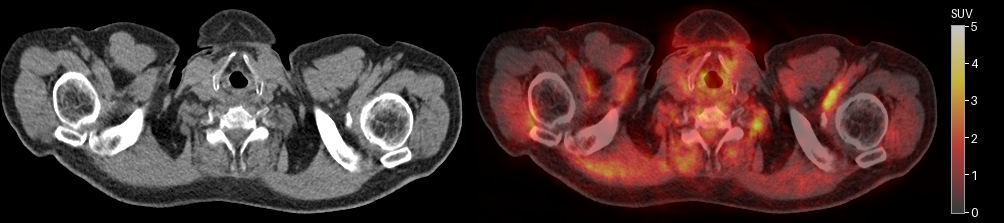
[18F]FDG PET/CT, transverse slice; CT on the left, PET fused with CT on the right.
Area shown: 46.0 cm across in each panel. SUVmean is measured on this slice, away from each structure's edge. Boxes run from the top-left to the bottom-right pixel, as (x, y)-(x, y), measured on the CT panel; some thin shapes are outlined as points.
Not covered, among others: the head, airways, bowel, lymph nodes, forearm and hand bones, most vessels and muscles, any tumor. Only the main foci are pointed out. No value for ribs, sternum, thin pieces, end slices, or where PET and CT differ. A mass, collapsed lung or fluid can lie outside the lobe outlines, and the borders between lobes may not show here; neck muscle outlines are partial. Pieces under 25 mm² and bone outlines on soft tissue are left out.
Lower neck.
[{"structure": "left deep back muscles (part)", "location": "(246, 144)-(271, 172)", "uptake": "SUVmean 1.7"}, {"structure": "right deep back muscles (part)", "location": "(195, 145)-(227, 171)", "uptake": "SUVmean 2.0 outside the focus"}, {"structure": "left clavicle", "location": "outline (316, 108) (332, 121) (341, 139) (359, 154) (356, 170) (342, 165) (327, 148) (318, 127)", "uptake": "SUVmean 0.7"}, {"structure": "right clavicle", "location": "(89, 109)-(144, 153)", "uptake": "SUVmean 1.0"}, {"structure": "left humerus", "location": "(360, 92)-(412, 150)", "uptake": "SUVmean 0.4"}, {"structure": "right humerus", "location": "(53, 71)-(100, 130)", "uptake": "SUVmean 0.6"}, {"structure": "left scapula", "location": "(380, 146)-(410, 167) and (346, 114)-(351, 126)", "uptake": "SUVmean 0.5"}, {"structure": "right scapula", "location": "(55, 125)-(91, 145)", "uptake": "SUVmean 0.8"}, {"structure": "cervical vertebrae (parts of two levels)", "location": "(218, 107)-(266, 128) and (202, 112)-(214, 125) and (262, 118)-(269, 125) and (255, 127)-(264, 131) and (239, 130)-(268, 152) and (206, 130)-(223, 140) and (209, 137)-(234, 154)", "uptake": "SUVmean 2.2"}]
Focal uptake in the left arm or shoulder, at (348, 83)-(365, 109): peak SUV 4.1 in this picture. There is a focus of increased uptake in the lower neck, far left of the midline (peak SUV 4.1 in this picture), at (275, 117)-(286, 135). There is a focus of increased uptake in the lower neck, left of the midline, in front of the spine (peak SUV 3.1 in this picture), at (246, 61)-(260, 86). Focal uptake in the right arm or shoulder, at (120, 168)-(137, 175): peak SUV 2.9 in this picture. A focus of increased uptake lies in the right arm or shoulder, at (55, 114)-(57, 127); peak SUV 2.8 in this picture. Focal uptake in the right deep back muscles, at (205, 163)-(211, 167): peak SUV 2.8 in this picture.